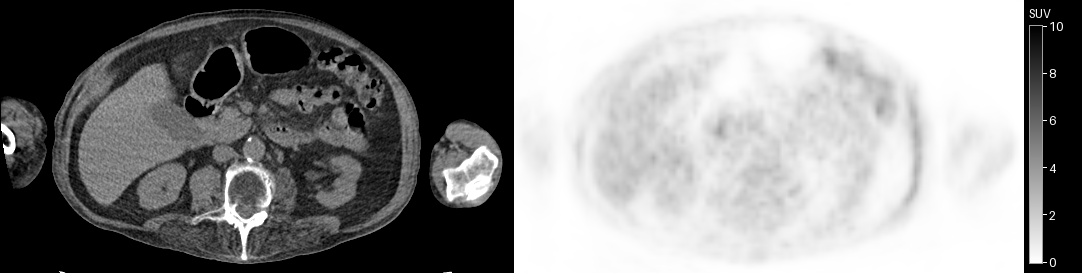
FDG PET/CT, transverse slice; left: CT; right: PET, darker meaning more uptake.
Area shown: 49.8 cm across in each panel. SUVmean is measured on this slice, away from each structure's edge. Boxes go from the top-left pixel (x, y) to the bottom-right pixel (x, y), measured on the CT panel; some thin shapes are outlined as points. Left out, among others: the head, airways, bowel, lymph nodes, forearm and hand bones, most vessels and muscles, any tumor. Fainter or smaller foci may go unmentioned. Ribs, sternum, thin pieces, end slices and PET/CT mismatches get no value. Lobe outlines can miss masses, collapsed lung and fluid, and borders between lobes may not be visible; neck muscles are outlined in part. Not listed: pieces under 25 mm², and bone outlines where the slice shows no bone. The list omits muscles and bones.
The slice passes through the abdomen.
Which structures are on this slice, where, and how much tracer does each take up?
| Structure | Location | Uptake |
|---|---|---|
| gallbladder | (149, 99) to (193, 140) | SUVmean 0.8, below the liver |
| left kidney | (315, 154) to (362, 207) | SUVmean 1.5, below the liver |
| right kidney | (137, 162) to (185, 209) | SUVmean 1.7, similar to the liver |
| liver | (78, 64) to (183, 204) | SUVmean 1.9 |
| pancreas | (212, 107) to (248, 141) | SUVmean 1.7, similar to the liver |
| stomach | (191, 27) to (307, 103) | SUVmean 0.2, well below the liver |
| aorta | (243, 137) to (265, 160) | SUVmean 1.5, below the liver |
| inferior vena cava | (212, 145) to (234, 161) | SUVmean 1.5, below the liver |